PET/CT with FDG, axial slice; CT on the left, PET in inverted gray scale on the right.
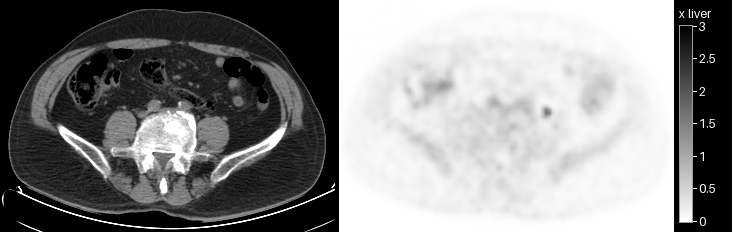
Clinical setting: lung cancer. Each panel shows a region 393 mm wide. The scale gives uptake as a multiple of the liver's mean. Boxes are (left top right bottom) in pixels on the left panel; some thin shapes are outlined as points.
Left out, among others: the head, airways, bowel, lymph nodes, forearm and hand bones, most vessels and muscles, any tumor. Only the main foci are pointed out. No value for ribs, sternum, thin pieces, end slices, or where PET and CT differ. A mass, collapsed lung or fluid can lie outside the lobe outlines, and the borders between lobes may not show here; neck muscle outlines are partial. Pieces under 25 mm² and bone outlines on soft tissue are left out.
Lower abdomen, at the iliac crests.
Structures:
- Left common iliac artery: (177 101 190 110)
- Right common iliac artery: (147 100 160 110)
- Left common iliac vein: (158 108 173 112)
- Right common iliac vein: (138 111 148 118)
- Left deep back muscles: (169 176 207 204); mean uptake 0.2 times the liver's
- Right deep back muscles: (110 169 157 201); mean uptake 0.3 times the liver's
- Left psoas: (198 117 227 150); mean uptake 0.3 times the liver's
- Right psoas: (105 111 135 145); mean uptake 0.4 times the liver's
- Left ilium: outline 283,127 282,136 270,149 240,163 224,178 212,180 212,173 224,158 258,145; mean uptake 0.5 times the liver's
- Right ilium: outline 59,127 99,150 109,167 108,174 105,176 70,144 61,135; mean uptake 0.5 times the liver's
- Vertebrae (parts of two levels): (184 114 194 129) and (112 116 208 172) and (145 161 152 169) and (174 165 181 171) and (160 180 166 192); mean uptake 0.4 times the liver's